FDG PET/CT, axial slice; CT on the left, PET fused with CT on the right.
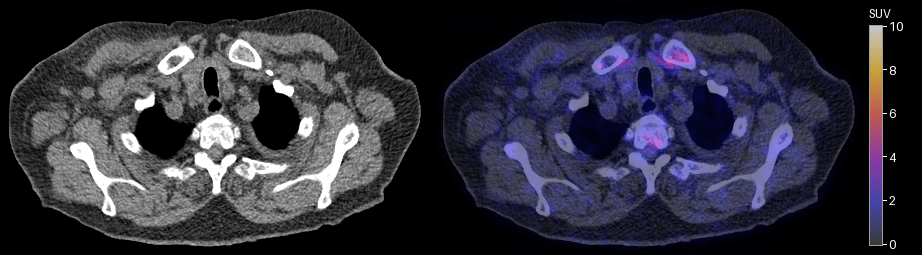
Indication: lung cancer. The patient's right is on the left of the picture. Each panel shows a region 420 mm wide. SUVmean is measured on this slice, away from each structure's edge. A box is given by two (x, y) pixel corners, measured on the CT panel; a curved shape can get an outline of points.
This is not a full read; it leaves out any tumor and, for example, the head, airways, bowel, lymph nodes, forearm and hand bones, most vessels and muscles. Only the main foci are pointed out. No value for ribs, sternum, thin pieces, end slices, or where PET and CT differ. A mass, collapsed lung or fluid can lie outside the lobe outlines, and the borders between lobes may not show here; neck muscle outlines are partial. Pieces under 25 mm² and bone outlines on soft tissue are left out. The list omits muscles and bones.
Lower neck and top of the chest.
[{"structure": "left upper lobe", "location": "(254, 88)-(297, 148)", "uptake": "SUVmean 0.6"}, {"structure": "right upper lobe", "location": "(137, 108)-(188, 156)", "uptake": "SUVmean 0.5"}, {"structure": "left thyroid lobe", "location": "(209, 56)-(229, 80) and (222, 84)-(232, 94)"}, {"structure": "right thyroid lobe", "location": "(183, 57)-(208, 87)", "uptake": "SUVmean 1.4"}]